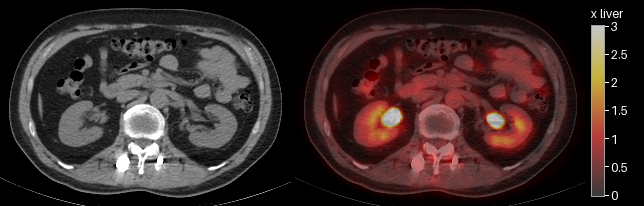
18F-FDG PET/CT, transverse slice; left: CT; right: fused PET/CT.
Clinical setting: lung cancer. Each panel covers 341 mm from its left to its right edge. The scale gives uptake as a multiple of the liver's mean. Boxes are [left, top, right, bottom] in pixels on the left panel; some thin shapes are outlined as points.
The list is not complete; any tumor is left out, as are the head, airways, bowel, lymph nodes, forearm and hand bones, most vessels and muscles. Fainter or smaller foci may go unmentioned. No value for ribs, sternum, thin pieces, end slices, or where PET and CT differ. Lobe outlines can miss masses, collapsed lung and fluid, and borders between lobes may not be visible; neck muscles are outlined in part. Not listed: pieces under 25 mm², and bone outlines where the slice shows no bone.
Abdomen.
| Structure | Location | Uptake |
|---|---|---|
| left kidney | [188, 104, 236, 147] | mean uptake 1.3 times the liver's |
| right kidney | [59, 101, 103, 146] | mean uptake 1.2 times the liver's |
| liver | [38, 97, 41, 115] | - |
| pancreas | [118, 74, 144, 87] | - |
| aorta | [150, 89, 167, 107] | mean uptake 0.8 times the liver's |
| inferior vena cava | [117, 90, 137, 101] | - |
| left deep back muscles | [145, 160, 201, 186] | mean uptake 0.4 times the liver's |
| right deep back muscles | [78, 161, 134, 183] | mean uptake 0.4 times the liver's |
| right psoas | [118, 134, 121, 140] | - |
| vertebrae (parts of two levels) | outline 143,104 155,108 163,118 161,132 156,138 152,137 159,130 159,123 148,113 136,113 125,117 128,110 and [125, 127, 152, 137] and [128, 143, 133, 148] and [152, 143, 158, 152] and outline 134,145 142,150 148,147 151,147 153,150 152,154 145,157 142,172 139,172 139,156 133,153 131,148 | - |
| right ribs | [30, 123, 33, 134] and [58, 162, 72, 168] | - |
| left rib | [209, 163, 225, 170] | - |
On PET there is increased uptake at [192, 113, 208, 127], in or next to the left kidney (peak over 3 x liver, where the scale ends). Increased uptake in or close to the right kidney lies at [86, 108, 106, 126]; peak over 3 x liver, where the scale ends.